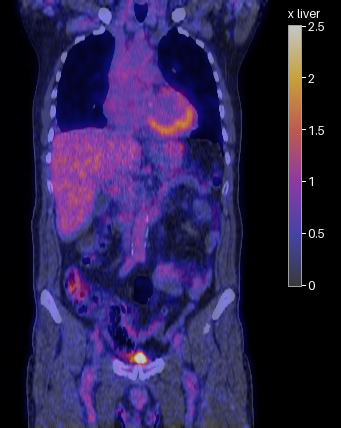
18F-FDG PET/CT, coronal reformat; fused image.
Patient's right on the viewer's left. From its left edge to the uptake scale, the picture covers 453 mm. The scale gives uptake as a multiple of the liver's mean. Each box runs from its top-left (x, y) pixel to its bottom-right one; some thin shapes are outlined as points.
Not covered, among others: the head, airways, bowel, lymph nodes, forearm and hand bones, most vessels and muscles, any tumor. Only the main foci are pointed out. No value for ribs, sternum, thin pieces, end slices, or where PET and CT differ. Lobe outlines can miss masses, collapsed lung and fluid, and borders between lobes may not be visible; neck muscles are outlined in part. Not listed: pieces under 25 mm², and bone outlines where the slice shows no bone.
The plane lies in the middle of the trunk.
Outlined structures:
- Urinary bladder: (131, 356) to (148, 365); peak over 2.5 x liver, where the scale ends
- Gallbladder: (94, 194) to (109, 215); mean uptake 0.4 times the liver's
- Liver: (51, 128) to (140, 243); mean uptake on this slice 1.0 times the whole liver's mean
- Left lower lobe: (191, 128) to (222, 143)
- Right lower lobe: (73, 125) to (83, 127)
- Right middle lobe: (56, 87) to (107, 130); mean uptake 0.3 times the liver's
- Left upper lobe: (158, 28) to (220, 133); mean uptake 0.3 times the liver's
- Right upper lobe: (58, 31) to (113, 93); mean uptake 0.2 times the liver's
- Pancreas: (118, 184) to (145, 215) and (158, 169) to (171, 180); mean uptake 0.7 times the liver's
- Stomach: (150, 141) to (182, 171); mean uptake 0.7 times the liver's
- Left thyroid lobe: (146, 0) to (155, 27)
- Right thyroid lobe: (128, 0) to (133, 18)
- Myocardium: outline (165, 91) (174, 91) (175, 94) (181, 94) (193, 106) (194, 121) (190, 130) (184, 133) (183, 136) (155, 136) (154, 133) (150, 133) (148, 130) (147, 122) (157, 131) (179, 131) (186, 124) (187, 112) (181, 102) (178, 102) (177, 99) (171, 99) (170, 96) (166, 96) (165, 99) (158, 99) (158, 94) (164, 94); mean uptake 1.2 times the liver's
- Right atrium: (103, 94) to (141, 130); mean uptake 0.8 times the liver's
- Left ventricle: (144, 97) to (186, 130); mean uptake 1.0 times the liver's
- Aorta: (121, 47) to (150, 102) and (131, 209) to (147, 255); mean uptake 0.8 times the liver's
- Left external iliac or femoral artery: (175, 334) to (181, 343)
- Left common iliac artery: (139, 253) to (144, 261)
- Right common iliac artery: (119, 256) to (138, 277); mean uptake 0.8 times the liver's
- Right external iliac or femoral artery: (90, 331) to (97, 340)
- Right femoral artery: (84, 369) to (87, 377)
- Left external iliac or femoral vein: (171, 341) to (179, 355)
- Right external iliac or femoral vein: (92, 341) to (102, 371)
- Inferior vena cava: (122, 231) to (130, 249) and (116, 128) to (133, 140)
- Portal and splenic vein: (100, 175) to (132, 183)
- Pulmonary artery: (137, 66) to (156, 83); mean uptake 0.8 times the liver's
- Left gluteus minimus: (220, 309) to (228, 321) and (217, 328) to (221, 336)
- Right gluteus minimus: (46, 316) to (51, 324)
- Left iliopsoas: (183, 300) to (217, 374); mean uptake 0.2 times the liver's
- Right iliopsoas: (62, 312) to (89, 374); mean uptake 0.3 times the liver's
- Left pubic bone: (139, 359) to (163, 380); mean uptake 0.6 times the liver's
- Left ilium: (213, 291) to (233, 318) and (205, 325) to (208, 330); mean uptake 0.5 times the liver's
- Right ilium: (41, 291) to (60, 321); mean uptake 0.5 times the liver's
- Right pubic bone: (113, 359) to (137, 380); mean uptake 0.7 times the liver's
- Left clavicle: (172, 9) to (184, 21); mean uptake 0.4 times the liver's
- Right clavicle: (99, 9) to (110, 24)
- Right ribs: (94, 28) to (103, 33) and (76, 37) to (83, 43) and (62, 53) to (66, 61) and (56, 72) to (60, 80) and (52, 91) to (56, 99) and (51, 106) to (55, 118) and (48, 128) to (53, 140) and (46, 153) to (50, 161) and (48, 181) to (52, 193)
- Left ribs: (178, 28) to (187, 36) and (196, 41) to (203, 46) and (207, 53) to (212, 65) and (213, 72) to (217, 80) and (218, 91) to (221, 99) and (219, 106) to (223, 118) and (222, 128) to (226, 140) and (226, 153) to (229, 165) and (222, 181) to (228, 193)